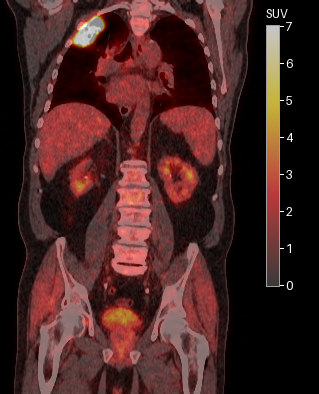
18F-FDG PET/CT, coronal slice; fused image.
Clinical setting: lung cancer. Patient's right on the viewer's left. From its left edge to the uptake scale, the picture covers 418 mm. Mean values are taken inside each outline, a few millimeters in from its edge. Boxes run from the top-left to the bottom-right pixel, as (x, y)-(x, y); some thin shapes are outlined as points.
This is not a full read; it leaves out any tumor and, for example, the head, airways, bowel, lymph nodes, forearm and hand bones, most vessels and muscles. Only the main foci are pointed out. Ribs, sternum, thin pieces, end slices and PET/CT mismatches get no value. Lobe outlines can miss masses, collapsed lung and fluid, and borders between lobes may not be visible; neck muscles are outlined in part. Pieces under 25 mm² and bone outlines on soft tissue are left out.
The plane lies in the middle of the trunk.
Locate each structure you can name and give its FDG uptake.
| Structure | Location | Uptake |
|---|---|---|
| right adrenal gland | (104, 135)-(108, 142) | - |
| urinary bladder | (101, 308)-(140, 327) | peak SUV 4.5 in this picture |
| left kidney | (156, 156)-(198, 202) | SUVmean 2.6 |
| right kidney | (69, 158)-(93, 196) | SUVmean 2.5 |
| liver | (38, 103)-(110, 181) | SUVmean 2.0 |
| left lower lobe | (151, 62)-(213, 117) | SUVmean 0.7 |
| right lower lobe | outline (62, 84) (82, 86) (93, 90) (99, 86) (103, 90) (106, 102) (113, 105) (120, 116) (121, 123) (119, 127) (115, 127) (105, 113) (87, 102) (76, 102) (75, 100) (73, 102) (61, 102) (50, 108) (53, 88) | SUVmean 0.6 |
| right middle lobe | (55, 66)-(100, 89) | SUVmean 0.6 |
| left upper lobe | (150, 17)-(206, 70) | SUVmean 0.5 |
| right upper lobe | outline (105, 13) (113, 13) (119, 17) (126, 26) (126, 37) (118, 44) (111, 44) (106, 48) (102, 53) (103, 55) (98, 56) (94, 67) (69, 65) (68, 67) (60, 68) (64, 54) (71, 45) (78, 49) (86, 49) (91, 47) (93, 43) (94, 45) (96, 44) (96, 39) (106, 27) (103, 18) | SUVmean 0.6 |
| spleen | (160, 107)-(215, 164) | SUVmean 1.9 |
| left atrium | (109, 77)-(141, 102) | SUVmean 1.8 |
| aorta | (130, 94)-(149, 145) and (142, 41)-(160, 68) | SUVmean 1.6 |
| pulmonary artery | (98, 58)-(118, 74) and (166, 68)-(171, 80) | SUVmean 1.5 |
| left gluteus medius | (193, 255)-(215, 327) | SUVmean 1.6 |
| right gluteus medius | (29, 246)-(54, 325) | SUVmean 1.5 |
| left gluteus minimus | (182, 281)-(200, 329) | SUVmean 1.5 |
| right gluteus minimus | (43, 266)-(63, 318) | SUVmean 2.0 |
| left psoas | (149, 178)-(171, 265) | SUVmean 0.8 |
| left iliopsoas | (161, 259)-(185, 286) | SUVmean 0.9 |
| right iliopsoas | outline (111, 186) (114, 189) (113, 207) (115, 219) (110, 245) (106, 256) (103, 257) (96, 268) (94, 279) (86, 288) (68, 271) (65, 265) (65, 251) (71, 253) (79, 263) (86, 262) (86, 236) (95, 214) | SUVmean 0.7 |
| left ilium and acetabulum | outline (191, 242) (196, 244) (198, 250) (192, 267) (185, 278) (181, 295) (180, 303) (185, 316) (183, 320) (172, 318) (160, 327) (158, 325) (157, 337) (152, 340) (151, 334) (156, 315) (160, 309) (162, 295) (166, 287) (173, 285) (186, 271) (186, 266) (188, 265) (186, 253) | SUVmean 1.0 |
| left pubic bone | (130, 351)-(138, 363) | - |
| right ilium and acetabulum | outline (60, 236) (63, 236) (63, 264) (74, 279) (82, 285) (87, 296) (92, 317) (92, 335) (90, 335) (88, 326) (85, 322) (84, 324) (80, 316) (74, 312) (64, 312) (62, 310) (62, 298) (65, 294) (64, 276) (57, 258) (55, 245) (55, 240) | SUVmean 1.1 |
| right inferior pubic (ischiopubic) ramus | (102, 349)-(111, 361) | - |
| sacrum | (112, 263)-(144, 275) | SUVmean 2.1 |
| left femur | (160, 317)-(207, 393) | SUVmean 0.7 |
| right femur | (38, 308)-(84, 393) | SUVmean 0.7 |
| left humerus | (218, 0)-(222, 3) | - |
| right humerus | (38, 0)-(61, 8) | SUVmean 0.5 |
| left scapula | outline (205, 0) (217, 0) (222, 4) (219, 27) (221, 63) (225, 81) (224, 93) (221, 93) (222, 71) (215, 28) (205, 5) and (196, 0)-(203, 3) | SUVmean 1.0 |
| right scapula | (48, 6)-(61, 14) and (73, 0)-(77, 1) | - |
| vertebrae (parts of 10 levels) | (136, 0)-(145, 3) and (152, 0)-(157, 1) and (154, 2)-(163, 5) and (130, 4)-(150, 16) and (130, 17)-(147, 31) and (135, 32)-(141, 35) and (123, 159)-(144, 164) and (119, 169)-(147, 185) and (117, 188)-(148, 205) and (118, 208)-(150, 226) and (118, 227)-(149, 245) and (112, 244)-(146, 264) | SUVmean 2.2 |
| right ribs | outline (122, 2) (127, 2) (129, 4) (129, 7) (116, 7) (112, 8) (111, 10) (108, 10) (107, 12) (97, 14) (98, 11) (100, 11) (101, 9) (111, 8) (112, 6) (116, 6) (117, 4) (121, 4) and (76, 23)-(86, 29) and (65, 39)-(70, 46) and (57, 56)-(61, 63) and (52, 69)-(57, 78) and (48, 84)-(52, 93) and (43, 101)-(49, 112) and (37, 118)-(42, 127) and (35, 139)-(38, 147) and (34, 165)-(37, 172) | - |
| left ribs | (161, 4)-(173, 12) and (150, 15)-(152, 20) and (185, 19)-(194, 27) and (198, 34)-(203, 42) and (204, 47)-(208, 55) and (208, 62)-(212, 72) and (210, 81)-(214, 89) and (212, 96)-(216, 106) and (215, 118)-(218, 128) and (218, 141)-(220, 149) and (218, 165)-(221, 173) and (213, 193)-(216, 198) | - |
On PET there is increased uptake at (111, 317)-(115, 318), (116, 310)-(121, 316) and (121, 311)-(130, 322), in or next to the urinary bladder (highest among them: peak SUV 4.5 in this picture). Increased uptake in or close to the left kidney lies at (188, 173)-(190, 177); peak SUV 4.5 in this picture. On PET there is increased uptake at (78, 184)-(82, 187), in or next to the right kidney (peak SUV 4.1 in this picture).
Focal uptake in the chest, right of the midline, next to the right upper lobe, at (70, 15)-(104, 46): peak above SUV 7, the top of the scale.